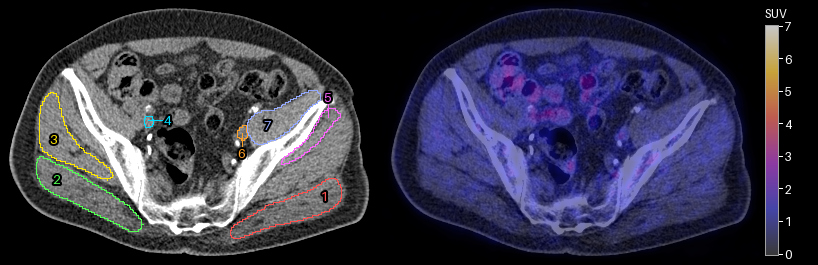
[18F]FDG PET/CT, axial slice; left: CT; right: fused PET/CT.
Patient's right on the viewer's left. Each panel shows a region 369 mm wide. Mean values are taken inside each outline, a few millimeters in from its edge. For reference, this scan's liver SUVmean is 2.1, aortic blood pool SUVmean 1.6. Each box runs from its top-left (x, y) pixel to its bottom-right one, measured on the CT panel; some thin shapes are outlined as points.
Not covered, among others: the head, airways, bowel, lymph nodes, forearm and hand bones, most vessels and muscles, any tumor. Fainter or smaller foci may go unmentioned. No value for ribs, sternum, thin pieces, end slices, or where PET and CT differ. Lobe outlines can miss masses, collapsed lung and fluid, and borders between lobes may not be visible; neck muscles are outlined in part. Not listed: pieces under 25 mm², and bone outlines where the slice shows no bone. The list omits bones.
Pelvic level.
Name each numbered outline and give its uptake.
1: left gluteus maximus, SUVmean about 0.7
2: right gluteus maximus, SUVmean about 0.8
3: right gluteus medius, SUVmean about 1.1
4: right iliac vein
5: left gluteus minimus, SUVmean about 0.9
6: left iliac vein
7: left iliopsoas, SUVmean about 0.9
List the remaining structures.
Left iliac artery: (250, 104) to (260, 112)
Right iliac artery: (144, 105) to (152, 111)
Left gluteus medius: outline (341, 116) (346, 118) (349, 134) (337, 166) (312, 183) (283, 192) (271, 192) (271, 182) (320, 144); SUVmean about 1.0
Right gluteus minimus: outline (62, 84) (69, 85) (79, 118) (99, 142) (103, 154) (90, 149) (71, 129) (60, 104); SUVmean about 1.0
Right iliopsoas: (85, 81) to (143, 135); SUVmean about 1.1